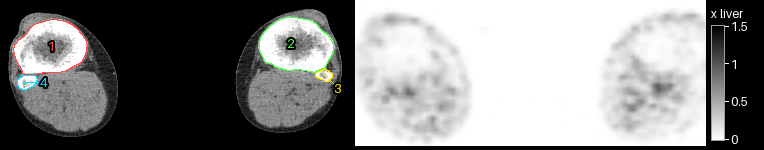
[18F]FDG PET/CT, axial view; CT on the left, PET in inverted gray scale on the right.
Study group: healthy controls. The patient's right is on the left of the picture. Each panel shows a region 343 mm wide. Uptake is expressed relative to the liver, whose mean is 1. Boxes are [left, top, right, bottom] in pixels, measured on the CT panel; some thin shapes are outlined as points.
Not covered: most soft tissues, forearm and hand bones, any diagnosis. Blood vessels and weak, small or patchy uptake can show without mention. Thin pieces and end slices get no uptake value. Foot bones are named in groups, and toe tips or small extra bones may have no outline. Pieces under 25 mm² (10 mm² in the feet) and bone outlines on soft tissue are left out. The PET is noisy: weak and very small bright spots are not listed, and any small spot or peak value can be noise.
Level of the knees.
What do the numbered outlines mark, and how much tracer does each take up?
1: right tibia, mean uptake 0.1 times the liver's
2: left tibia, mean uptake 0.1 times the liver's
3: left fibula
4: right fibula